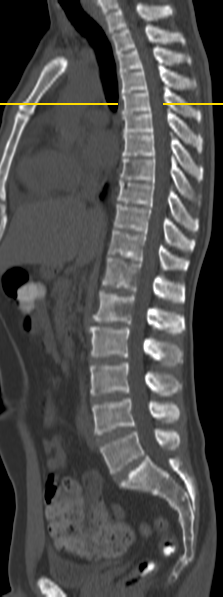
Sagittal CT along the spine; the yellow line, broken over the vertebra, marks the level of the next picture.
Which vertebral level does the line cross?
The line runs through the body of T5.
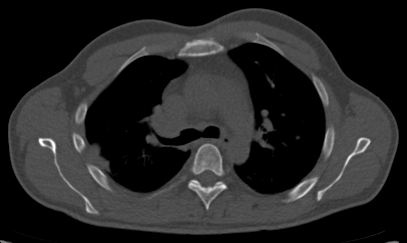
CT, axial slice, bone window.
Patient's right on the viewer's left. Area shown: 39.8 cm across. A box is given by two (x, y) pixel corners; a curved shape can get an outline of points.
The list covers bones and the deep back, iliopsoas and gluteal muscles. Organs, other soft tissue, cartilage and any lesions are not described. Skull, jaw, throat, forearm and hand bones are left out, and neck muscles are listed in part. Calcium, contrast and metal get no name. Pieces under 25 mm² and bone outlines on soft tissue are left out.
[{"structure": "T5 vertebra", "location": "(193, 144)-(223, 176) and (188, 181)-(226, 208)"}, {"structure": "left 2nd rib", "location": "(253, 34)-(283, 54)"}, {"structure": "left 3rd rib", "location": "(313, 77)-(328, 105)"}, {"structure": "left 4th rib", "location": "(322, 129)-(334, 159)"}, {"structure": "left 5th rib", "location": "(284, 178)-(315, 202)"}, {"structure": "right 2nd rib", "location": "(116, 47)-(147, 74)"}, {"structure": "right 3rd rib", "location": "(76, 104)-(86, 123)"}, {"structure": "right 4th rib", "location": "(73, 134)-(84, 153)"}, {"structure": "right 5th rib", "location": "(88, 166)-(112, 191)"}, {"structure": "right 6th rib", "location": "(157, 171)-(188, 194)"}, {"structure": "sternum", "location": "(179, 38)-(222, 56)"}, {"structure": "left scapula", "location": "outline (361, 137) (369, 139) (368, 146) (349, 160) (338, 180) (317, 199) (318, 192) (338, 176) (357, 140)"}, {"structure": "right scapula", "location": "outline (39, 138) (50, 138) (54, 141) (56, 160) (61, 173) (88, 199) (97, 213) (86, 210) (84, 199) (62, 178) (54, 162) (52, 151) (41, 146)"}, {"structure": "left deep back muscles", "location": "(212, 194)-(247, 217)"}, {"structure": "right deep back muscles", "location": "(162, 192)-(201, 217)"}]